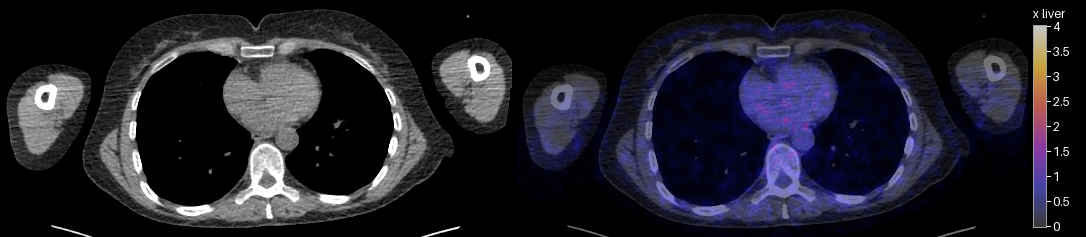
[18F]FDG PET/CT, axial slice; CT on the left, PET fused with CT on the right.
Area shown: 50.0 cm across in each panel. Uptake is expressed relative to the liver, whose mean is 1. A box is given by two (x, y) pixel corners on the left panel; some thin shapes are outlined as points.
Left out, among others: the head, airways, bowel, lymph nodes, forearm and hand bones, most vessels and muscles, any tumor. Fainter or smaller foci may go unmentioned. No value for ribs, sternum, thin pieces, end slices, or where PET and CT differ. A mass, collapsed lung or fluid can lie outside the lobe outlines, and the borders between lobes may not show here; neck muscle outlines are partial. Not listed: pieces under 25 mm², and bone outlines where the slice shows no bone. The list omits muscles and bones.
Thoracic level.
The left lower lobe is at (287, 79)-(393, 195), mean uptake 0.2 times the liver's. The right lower lobe is at (136, 94)-(251, 205), mean uptake 0.2 times the liver's. Right middle lobe (143, 53)-(235, 118): mean uptake 0.2 times the liver's. Left upper lobe (307, 50)-(374, 112): mean uptake 0.1 times the liver's. The myocardium is at outline (300, 68) (316, 72) (322, 81) (322, 102) (316, 113) (308, 117) (298, 116) (314, 97) (312, 83) (305, 77) (288, 87) (271, 91) (268, 96) (269, 89) (278, 80). The left atrium is at (248, 103)-(297, 130), mean uptake 0.9 times the liver's. Right atrium (220, 71)-(262, 117): mean uptake 0.8 times the liver's. Left ventricle (268, 78)-(313, 114): mean uptake 0.7 times the liver's. Right ventricle (254, 60)-(299, 93): mean uptake 0.6 times the liver's. Aorta (276, 128)-(300, 150): mean uptake 0.8 times the liver's.